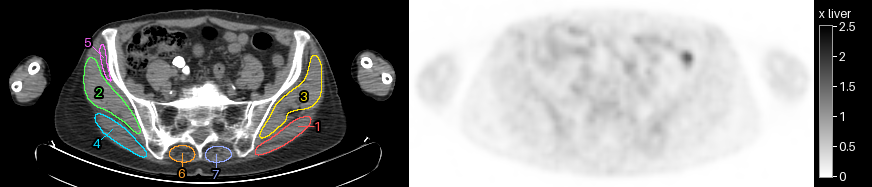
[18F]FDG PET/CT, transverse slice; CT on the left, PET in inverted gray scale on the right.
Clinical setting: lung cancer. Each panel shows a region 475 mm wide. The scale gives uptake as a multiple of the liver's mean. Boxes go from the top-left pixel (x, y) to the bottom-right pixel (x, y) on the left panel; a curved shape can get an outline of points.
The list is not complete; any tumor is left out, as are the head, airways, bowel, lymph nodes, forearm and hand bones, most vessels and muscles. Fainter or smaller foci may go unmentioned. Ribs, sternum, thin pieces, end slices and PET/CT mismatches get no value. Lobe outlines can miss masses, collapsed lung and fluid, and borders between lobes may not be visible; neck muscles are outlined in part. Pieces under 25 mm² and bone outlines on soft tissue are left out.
The slice passes through the pelvis.
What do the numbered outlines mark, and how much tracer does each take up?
1: left gluteus maximus, mean uptake 0.2 times the liver's
2: right gluteus medius, mean uptake 0.3 times the liver's
3: left gluteus medius, mean uptake 0.2 times the liver's
4: right gluteus maximus, mean uptake 0.3 times the liver's
5: right gluteus minimus
6: right deep back muscles, mean uptake 0.2 times the liver's
7: left deep back muscles, mean uptake 0.3 times the liver's
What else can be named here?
Left iliac artery: (244, 56) to (250, 60)
Right iliac artery: (172, 69) to (177, 75)
Left iliac vein: (235, 79) to (243, 88)
Right iliac vein: (162, 85) to (170, 93)
Left psoas: (239, 59) to (262, 88); mean uptake 0.3 times the liver's
Left iliacus: outline (293, 45) (294, 60) (288, 77) (275, 91) (261, 97) (276, 74) (288, 63)
Right psoas: (147, 61) to (171, 89); mean uptake 0.3 times the liver's
Right iliacus: outline (120, 55) (126, 77) (140, 85) (147, 93) (147, 97) (132, 93) (125, 85) (119, 71) (118, 57)
Left ilium: outline (296, 31) (303, 31) (309, 36) (301, 54) (299, 74) (271, 105) (255, 135) (252, 149) (244, 156) (239, 156) (234, 144) (248, 121) (251, 102) (270, 98) (292, 71) (297, 51) (294, 35); mean uptake 0.5 times the liver's
Right ilium: outline (107, 29) (115, 30) (113, 43) (123, 84) (133, 95) (151, 103) (154, 125) (168, 144) (161, 158) (155, 157) (146, 147) (145, 136) (135, 110) (110, 74) (109, 52) (102, 35); mean uptake 0.5 times the liver's
Sacrum: (152, 85) to (249, 157); mean uptake 0.4 times the liver's